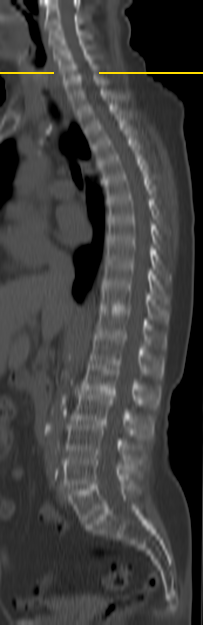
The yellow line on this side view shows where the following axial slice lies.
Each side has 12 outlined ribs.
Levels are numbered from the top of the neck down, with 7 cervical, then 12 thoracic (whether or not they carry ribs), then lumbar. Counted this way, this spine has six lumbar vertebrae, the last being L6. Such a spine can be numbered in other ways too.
The slice is at C6.
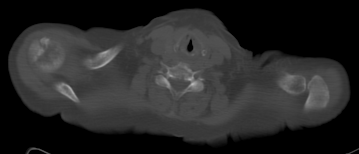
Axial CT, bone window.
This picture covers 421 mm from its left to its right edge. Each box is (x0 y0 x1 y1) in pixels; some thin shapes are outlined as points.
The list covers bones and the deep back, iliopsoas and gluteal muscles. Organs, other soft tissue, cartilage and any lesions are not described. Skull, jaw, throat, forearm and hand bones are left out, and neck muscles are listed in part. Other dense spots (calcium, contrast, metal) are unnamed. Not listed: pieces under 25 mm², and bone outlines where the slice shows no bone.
[{"structure": "C6 vertebra", "location": "(158 63 203 81) and (180 85 202 95)"}, {"structure": "part of C7", "location": "(155 75 169 84) and (190 81 202 86)"}, {"structure": "left clavicle", "location": "(280 76 305 91)"}, {"structure": "right clavicle", "location": "(80 50 114 68)"}, {"structure": "right humerus", "location": "(31 38 64 72)"}, {"structure": "left scapula", "location": "(306 77 327 106)"}, {"structure": "right scapula", "location": "(55 82 76 100)"}, {"structure": "left deep back muscles (part)", "location": "(180 95 204 116)"}, {"structure": "right deep back muscles (part)", "location": "(149 87 168 107)"}]